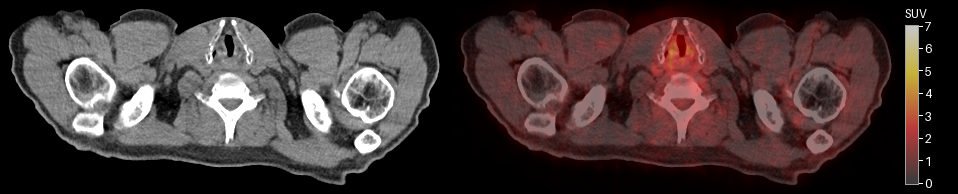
[18F]FDG PET/CT, axial slice; left: CT; right: fused PET/CT.
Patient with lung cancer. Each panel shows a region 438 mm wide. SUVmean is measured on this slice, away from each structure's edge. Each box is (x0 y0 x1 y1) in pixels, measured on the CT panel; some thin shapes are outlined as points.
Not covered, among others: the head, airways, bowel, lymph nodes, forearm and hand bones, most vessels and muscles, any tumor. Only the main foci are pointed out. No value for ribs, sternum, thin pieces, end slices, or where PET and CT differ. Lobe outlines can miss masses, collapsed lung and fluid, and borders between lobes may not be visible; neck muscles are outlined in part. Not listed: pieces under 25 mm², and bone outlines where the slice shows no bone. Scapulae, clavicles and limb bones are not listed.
Level of the lower cervical spine.
| Structure | Location | Uptake |
|---|---|---|
| left deep back muscles (part) | (237 112 268 142) | SUVmean 1.2 |
| right deep back muscles (part) | (191 111 221 139) | SUVmean 1.1 |
| cervical vertebra | outline 242,83 248,89 249,97 260,94 264,97 255,107 239,115 233,134 226,142 222,115 196,94 199,92 210,97 214,85 231,88 | SUVmean 1.4 |
There is a focus of increased uptake in the lower neck, near the midline, in front of the spine (peak SUV 3.8 in this picture), at (217 46 223 63).